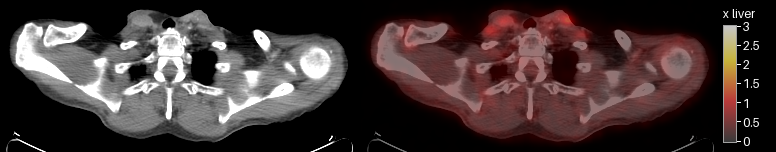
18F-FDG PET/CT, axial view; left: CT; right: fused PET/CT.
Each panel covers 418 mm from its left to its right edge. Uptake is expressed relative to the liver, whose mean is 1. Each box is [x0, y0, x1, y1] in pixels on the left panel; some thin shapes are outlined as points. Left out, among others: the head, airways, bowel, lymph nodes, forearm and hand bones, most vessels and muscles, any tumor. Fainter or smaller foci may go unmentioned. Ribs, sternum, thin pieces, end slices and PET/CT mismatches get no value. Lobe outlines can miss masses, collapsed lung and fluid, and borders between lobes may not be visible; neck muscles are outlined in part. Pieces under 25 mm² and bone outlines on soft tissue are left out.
The slice passes through the thoracic inlet.
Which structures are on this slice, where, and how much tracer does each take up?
Left upper lobe at [192, 51, 215, 83]. The right upper lobe is at [130, 65, 144, 76]. Left deep back muscles, [173, 86, 192, 114], mean uptake 0.3 times the liver's. Right deep back muscles, [144, 84, 165, 115], mean uptake 0.4 times the liver's. The left clavicle is at [255, 31, 269, 49]. The right clavicle is at [44, 25, 84, 46], mean uptake 0.3 times the liver's. Left humerus, [299, 46, 330, 79], mean uptake 0.2 times the liver's. The left scapula is at outline 275,51 287,58 299,57 299,71 307,80 289,93 272,97 251,112 232,116 223,122 221,117 227,107 228,98 237,97 242,92 245,73 256,73 258,81 267,87 285,74 285,66 279,60 270,58, mean uptake 0.3 times the liver's. The right scapula is at outline 30,27 41,29 44,54 72,79 81,82 92,80 96,75 95,62 106,59 108,64 104,69 101,91 106,97 119,102 117,108 114,111 104,104 86,98 73,84 20,64 17,60 18,42 23,32, mean uptake 0.2 times the liver's. Vertebrae (parts of four levels) [166, 28, 176, 33] and [158, 35, 183, 55] and [157, 57, 184, 81] and [155, 71, 163, 80] and [144, 83, 157, 92] and [183, 83, 194, 94] and [166, 89, 171, 118]: mean uptake 0.3 times the liver's. The right ribs are at [120, 41, 136, 49] and [143, 54, 155, 62] and [113, 63, 130, 73] and [124, 82, 146, 94]. The left ribs are at [212, 42, 225, 49] and [185, 54, 190, 61] and [215, 64, 229, 72] and [193, 83, 227, 95].